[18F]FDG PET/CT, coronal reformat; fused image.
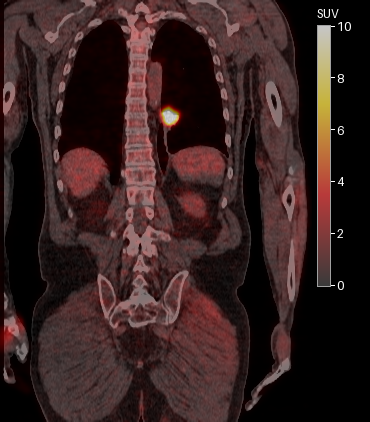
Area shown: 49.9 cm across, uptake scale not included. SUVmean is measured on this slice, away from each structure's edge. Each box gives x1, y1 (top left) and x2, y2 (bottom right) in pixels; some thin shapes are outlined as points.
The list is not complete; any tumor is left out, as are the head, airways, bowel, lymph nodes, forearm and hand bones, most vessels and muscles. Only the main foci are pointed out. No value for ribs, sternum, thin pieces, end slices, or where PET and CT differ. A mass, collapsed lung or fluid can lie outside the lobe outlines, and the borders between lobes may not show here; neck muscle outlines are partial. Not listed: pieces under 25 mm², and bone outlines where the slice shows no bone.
The plane lies in the back part of the trunk.
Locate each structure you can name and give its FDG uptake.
[{"structure": "left kidney", "location": "x1=179 y1=195 x2=204 y2=215", "uptake": "mean SUV 1.9"}, {"structure": "liver", "location": "x1=62 y1=148 x2=104 y2=196", "uptake": "mean SUV 2.0"}, {"structure": "lower lobe of the left lung", "location": "x1=152 y1=41 x2=227 y2=155 and x1=157 y1=126 x2=167 y2=170", "uptake": "mean SUV 0.4"}, {"structure": "lower lobe of the right lung", "location": "x1=59 y1=62 x2=126 y2=183", "uptake": "mean SUV 0.4"}, {"structure": "upper lobe of the left lung", "location": "x1=155 y1=21 x2=203 y2=42", "uptake": "mean SUV 0.4"}, {"structure": "upper lobe of the right lung", "location": "x1=75 y1=23 x2=126 y2=65", "uptake": "mean SUV 0.4"}, {"structure": "spleen", "location": "x1=171 y1=146 x2=224 y2=185", "uptake": "mean SUV 1.7"}, {"structure": "aorta", "location": "x1=147 y1=62 x2=161 y2=108", "uptake": "mean SUV 1.5"}, {"structure": "left paraspinal muscles", "location": "x1=150 y1=248 x2=182 y2=271 and x1=148 y1=274 x2=163 y2=293 and x1=146 y1=0 x2=165 y2=10", "uptake": "mean SUV 0.9"}, {"structure": "right paraspinal muscles", "location": "x1=96 y1=240 x2=132 y2=297 and x1=115 y1=0 x2=135 y2=12", "uptake": "mean SUV 0.7"}, {"structure": "left gluteus maximus", "location": "x1=152 y1=291 x2=235 y2=421", "uptake": "mean SUV 1.0"}, {"structure": "right gluteus maximus", "location": "x1=44 y1=283 x2=128 y2=421", "uptake": "mean SUV 0.6"}, {"structure": "left gluteus medius", "location": "x1=186 y1=278 x2=194 y2=286"}, {"structure": "left psoas muscle", "location": "x1=157 y1=195 x2=168 y2=226", "uptake": "mean SUV 1.1"}, {"structure": "right psoas muscle", "location": "x1=112 y1=189 x2=123 y2=211", "uptake": "mean SUV 0.7"}, {"structure": "left iliac bone", "location": "x1=163 y1=270 x2=187 y2=322", "uptake": "mean SUV 1.1"}, {"structure": "right iliac bone", "location": "x1=97 y1=274 x2=114 y2=314", "uptake": "mean SUV 1.1"}, {"structure": "sacrum", "location": "x1=110 y1=287 x2=167 y2=327", "uptake": "mean SUV 0.9"}, {"structure": "left humerus", "location": "x1=266 y1=81 x2=281 y2=127 and x1=289 y1=167 x2=292 y2=173", "uptake": "mean SUV 0.6"}, {"structure": "right humerus", "location": "x1=2 y1=83 x2=14 y2=113", "uptake": "mean SUV 1.0"}, {"structure": "left scapula", "location": "outline 190,0 219,0 218,5 223,9 227,22 229,24 238,24 237,29 229,37 227,35 225,17 219,8 205,1 191,3"}, {"structure": "right scapula", "location": "outline 81,0 91,0 93,5 88,5 78,14 72,14 66,18 57,30 58,37 53,42 49,42 45,37 47,32 54,32 63,17 68,13 75,13 83,8 84,4", "uptake": "mean SUV 1.0"}, {"structure": "vertebrae (parts of 17 levels)", "location": "x1=135 y1=2 x2=147 y2=12 and x1=118 y1=9 x2=123 y2=16 and x1=145 y1=11 x2=163 y2=22 and x1=127 y1=15 x2=137 y2=23 and x1=129 y1=23 x2=149 y2=42 and x1=129 y1=43 x2=148 y2=57 and x1=129 y1=58 x2=146 y2=70 and x1=127 y1=71 x2=145 y2=85 and x1=127 y1=86 x2=145 y2=100 and x1=126 y1=101 x2=146 y2=115 and x1=126 y1=116 x2=148 y2=130 and x1=124 y1=131 x2=151 y2=147 and x1=126 y1=148 x2=153 y2=164 and x1=126 y1=167 x2=154 y2=185 and x1=127 y1=186 x2=138 y2=203 and x1=140 y1=186 x2=153 y2=203 and x1=124 y1=208 x2=132 y2=220 and x1=146 y1=208 x2=153 y2=218 and x1=122 y1=223 x2=170 y2=256 and x1=152 y1=246 x2=156 y2=256 and x1=133 y1=255 x2=147 y2=271 and x1=133 y1=276 x2=145 y2=288", "uptake": "mean SUV 1.6"}, {"structure": "right ribs", "location": "x1=89 y1=19 x2=102 y2=25 and x1=122 y1=26 x2=129 y2=33 and x1=75 y1=32 x2=82 y2=40 and x1=127 y1=41 x2=129 y2=46 and x1=68 y1=49 x2=75 y2=57 and x1=63 y1=64 x2=69 y2=74 and x1=59 y1=83 x2=64 y2=93 and x1=56 y1=101 x2=62 y2=113 and x1=55 y1=126 x2=60 y2=138 and x1=54 y1=150 x2=58 y2=160 and x1=121 y1=171 x2=123 y2=175 and x1=57 y1=180 x2=62 y2=190 and x1=68 y1=208 x2=72 y2=215"}, {"structure": "left ribs", "location": "x1=161 y1=11 x2=184 y2=18 and x1=196 y1=26 x2=205 y2=33 and x1=151 y1=28 x2=154 y2=35 and x1=208 y1=39 x2=215 y2=48 and x1=213 y1=56 x2=218 y2=65 and x1=216 y1=71 x2=222 y2=82 and x1=220 y1=88 x2=226 y2=98 and x1=223 y1=109 x2=227 y2=121 and x1=225 y1=135 x2=229 y2=145 and x1=228 y1=167 x2=231 y2=177 and x1=221 y1=197 x2=225 y2=207"}]
A focus of increased uptake lies in the left lung field, in or next to the lower lobe of the left lung, at x1=160 y1=105 x2=179 y2=127; peak above the display maximum of SUV 10.